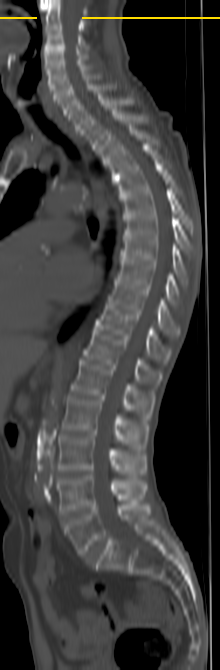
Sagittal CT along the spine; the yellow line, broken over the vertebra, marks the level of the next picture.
Level: C2.
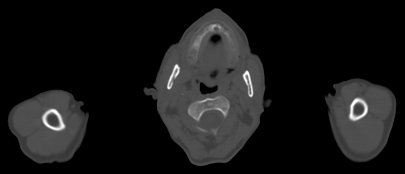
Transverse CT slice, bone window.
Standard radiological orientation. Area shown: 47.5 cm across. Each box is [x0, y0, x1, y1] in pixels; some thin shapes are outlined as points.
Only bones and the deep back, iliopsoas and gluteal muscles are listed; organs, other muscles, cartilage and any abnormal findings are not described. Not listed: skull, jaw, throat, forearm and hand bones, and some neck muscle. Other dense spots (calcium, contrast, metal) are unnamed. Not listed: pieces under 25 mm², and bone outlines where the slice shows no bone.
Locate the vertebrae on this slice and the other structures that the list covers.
On this slice:
- Part of C1: [188, 104, 193, 116]
- C2 vertebra: [192, 96, 229, 120]
- Left humerus: [349, 97, 368, 120]
- Right humerus: [41, 108, 64, 130]